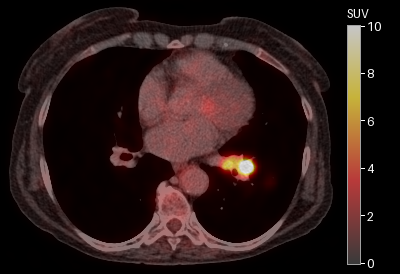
PET/CT with FDG, axial slice; PET fused with CT.
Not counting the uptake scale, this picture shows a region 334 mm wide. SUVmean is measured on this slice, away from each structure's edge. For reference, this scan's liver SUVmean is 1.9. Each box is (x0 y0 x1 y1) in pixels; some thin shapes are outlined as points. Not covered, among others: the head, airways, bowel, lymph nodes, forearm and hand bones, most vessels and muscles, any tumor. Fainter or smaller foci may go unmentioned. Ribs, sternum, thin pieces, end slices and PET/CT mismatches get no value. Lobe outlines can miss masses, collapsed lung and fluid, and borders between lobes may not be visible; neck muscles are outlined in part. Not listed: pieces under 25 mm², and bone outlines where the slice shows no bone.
The slice passes through the chest.
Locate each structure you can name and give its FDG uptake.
| Structure | Location | Uptake |
|---|---|---|
| left lower lobe | (194 130 304 241) | SUVmean 0.3, well below the liver |
| right lower lobe | (43 122 172 241) and (125 139 141 150) | SUVmean 0.3, well below the liver |
| right middle lobe | (46 48 169 146) | SUVmean 0.3, well below the liver |
| left upper lobe | (227 51 306 149) | SUVmean 0.3, well below the liver |
| myocardium | (199 76 256 135) | SUVmean 1.2, below the liver |
| left atrium | (147 113 216 160) | SUVmean 1.4, below the liver |
| right atrium | (134 73 166 123) | SUVmean 1.3, below the liver |
| left ventricle | (193 90 241 124) | - |
| right ventricle | (163 51 230 87) | SUVmean 1.2, below the liver |
| aorta | (180 167 209 195) and (168 88 190 113) | SUVmean 1.8, similar to the liver |
| left deep back muscles | (179 241 210 257) | SUVmean 1.0 |
| right deep back muscles | (142 241 169 257) | SUVmean 0.9 |
| vertebrae (parts of two levels) | (145 186 202 244) and (168 238 180 249) | SUVmean 1.9 |
| right ribs | (39 97 49 126) and (40 161 53 201) and outline 154,214 158,222 138,246 103,250 88,243 79,233 96,241 119,244 135,238 150,224 | - |
| left ribs | (256 48 287 73) and (302 99 310 120) and (302 147 309 175) and outline 192,214 209,234 231,244 252,241 277,222 281,223 266,240 250,249 225,249 209,246 203,241 190,224 | - |
Focal uptake in the left lung field, in or next to the left lower lobe, at (219 154 257 178): peak above SUV 10, the top of the scale.